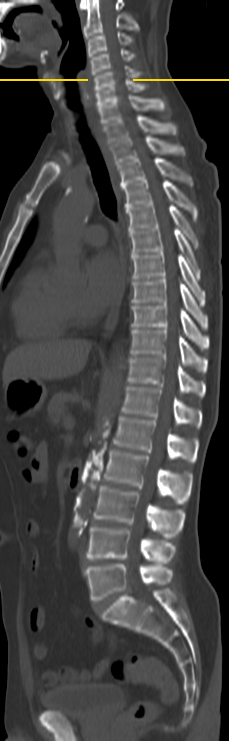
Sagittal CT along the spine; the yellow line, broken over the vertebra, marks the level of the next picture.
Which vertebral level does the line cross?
The line runs through the body of C5.
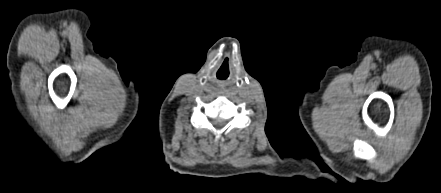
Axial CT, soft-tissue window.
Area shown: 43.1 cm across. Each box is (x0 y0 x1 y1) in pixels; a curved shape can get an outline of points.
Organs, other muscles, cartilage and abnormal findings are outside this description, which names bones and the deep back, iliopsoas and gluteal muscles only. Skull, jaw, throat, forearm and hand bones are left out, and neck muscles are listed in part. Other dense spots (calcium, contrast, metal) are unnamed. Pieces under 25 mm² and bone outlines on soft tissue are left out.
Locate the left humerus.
At (363 91 393 136).
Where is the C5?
At (194 97 251 132) and (191 116 210 129).
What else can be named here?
Part of C6: (192 111 205 118) and (217 124 228 132)
Left paraspinal muscles (part): (229 139 239 147)
Right humerus: (48 65 75 108)
Left scapula: (354 141 375 160)